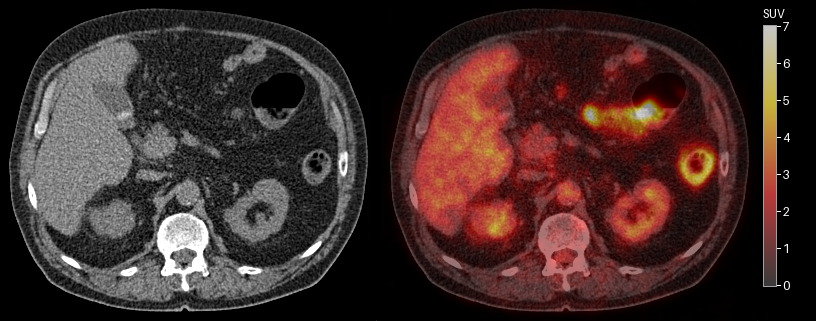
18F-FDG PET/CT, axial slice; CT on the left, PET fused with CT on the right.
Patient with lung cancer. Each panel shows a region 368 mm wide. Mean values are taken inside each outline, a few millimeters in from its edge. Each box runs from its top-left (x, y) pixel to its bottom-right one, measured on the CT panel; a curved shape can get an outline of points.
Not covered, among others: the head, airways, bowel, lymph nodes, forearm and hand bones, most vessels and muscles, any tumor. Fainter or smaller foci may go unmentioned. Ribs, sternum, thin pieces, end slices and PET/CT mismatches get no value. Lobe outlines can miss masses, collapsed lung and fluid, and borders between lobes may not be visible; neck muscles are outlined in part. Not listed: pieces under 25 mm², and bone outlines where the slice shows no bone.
Abdominal level.
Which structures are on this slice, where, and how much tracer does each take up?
[{"structure": "gallbladder", "location": "(95, 82) to (131, 113)", "uptake": "SUVmean 1.8"}, {"structure": "left kidney", "location": "(224, 179) to (289, 241)", "uptake": "SUVmean 2.9"}, {"structure": "right kidney", "location": "(87, 199) to (134, 238)", "uptake": "SUVmean 3.4"}, {"structure": "liver", "location": "(35, 42) to (137, 235)", "uptake": "SUVmean 2.8"}, {"structure": "pancreas", "location": "(146, 122) to (168, 139)"}, {"structure": "aorta", "location": "(175, 180) to (199, 204)", "uptake": "SUVmean 2.8"}, {"structure": "inferior vena cava", "location": "(137, 170) to (162, 179)"}, {"structure": "portal and splenic vein", "location": "(143, 136) to (177, 158) and (181, 134) to (197, 145)", "uptake": "SUVmean 1.9"}, {"structure": "left deep back muscles", "location": "(193, 267) to (268, 296)", "uptake": "SUVmean 0.9"}, {"structure": "right deep back muscles", "location": "(96, 268) to (177, 298)", "uptake": "SUVmean 0.8"}, {"structure": "vertebrae (parts of two levels)", "location": "(158, 213) to (208, 275) and (170, 265) to (199, 290)", "uptake": "SUVmean 1.5"}, {"structure": "right ribs", "location": "(35, 125) to (43, 132) and (29, 182) to (35, 205) and (61, 256) to (79, 267) and (121, 268) to (136, 275)"}, {"structure": "left ribs", "location": "(340, 153) to (346, 175) and (303, 242) to (320, 256) and (240, 267) to (262, 273)"}]
Increased uptake in or close to the right kidney lies at (109, 222) to (118, 232); peak SUV 4.9 in this picture.
There is also increased uptake at (242, 100) to (280, 131), (299, 153) to (332, 183) and (202, 106) to (217, 124) (brightest of these: peak above SUV 7, the top of the scale), outside the named organs.